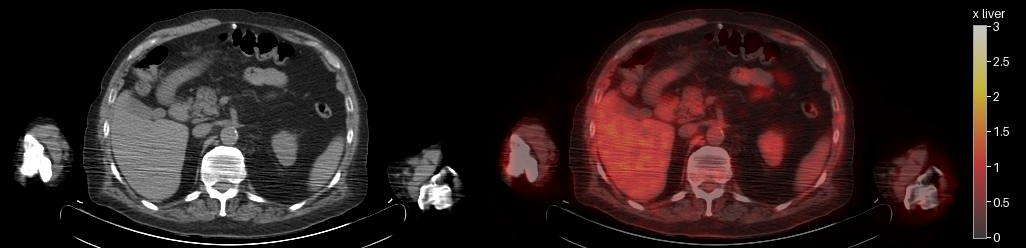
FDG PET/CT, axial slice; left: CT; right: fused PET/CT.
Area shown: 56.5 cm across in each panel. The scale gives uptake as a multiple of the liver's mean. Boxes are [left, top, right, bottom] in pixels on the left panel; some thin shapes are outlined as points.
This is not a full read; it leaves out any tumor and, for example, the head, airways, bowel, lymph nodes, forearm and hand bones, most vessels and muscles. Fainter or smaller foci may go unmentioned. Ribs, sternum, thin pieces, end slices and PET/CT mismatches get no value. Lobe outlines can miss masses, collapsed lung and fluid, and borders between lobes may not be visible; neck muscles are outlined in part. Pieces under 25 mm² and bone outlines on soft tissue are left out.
Abdomen.
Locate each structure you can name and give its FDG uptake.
The gallbladder is at [127, 98, 159, 116]. Left kidney, [272, 131, 296, 166], mean uptake 1.0 times the liver's. Liver [110, 91, 188, 200]: here 1.1 times the whole liver's mean. Pancreas [191, 86, 217, 120]: mean uptake 0.8 times the liver's. The spleen is at [309, 136, 343, 189], mean uptake 0.7 times the liver's. Stomach: outline 208,50 215,52 216,58 198,75 182,81 170,92 163,89 164,78 169,73 194,61. Aorta [221, 125, 238, 144]: mean uptake 0.8 times the liver's. Inferior vena cava at [192, 123, 211, 136]. Left deep back muscles, [228, 200, 277, 222], mean uptake 0.3 times the liver's. Right deep back muscles [170, 200, 217, 220]: mean uptake 0.4 times the liver's. Left humerus, [419, 171, 446, 207], mean uptake 0.2 times the liver's. Right humerus [17, 135, 50, 180]: mean uptake 0.3 times the liver's. Vertebrae (parts of two levels), [209, 146, 241, 157] and outline 208,154 206,160 211,164 221,168 242,164 245,173 237,183 219,180 210,186 221,194 231,189 236,190 233,196 225,200 223,215 220,214 220,200 210,196 202,180 203,159, mean uptake 0.7 times the liver's. Right ribs: [109, 90, 115, 102] and [104, 122, 107, 136] and [111, 163, 120, 180] and [185, 193, 197, 200] and [142, 201, 157, 209]. Left ribs at [346, 98, 352, 111] and [348, 131, 351, 142] and [329, 173, 339, 186] and [250, 195, 264, 201] and [290, 202, 304, 210].